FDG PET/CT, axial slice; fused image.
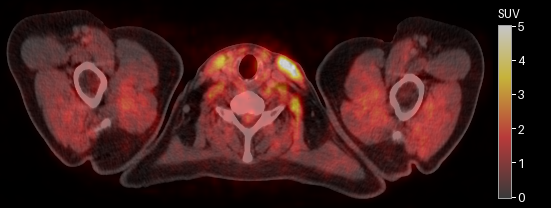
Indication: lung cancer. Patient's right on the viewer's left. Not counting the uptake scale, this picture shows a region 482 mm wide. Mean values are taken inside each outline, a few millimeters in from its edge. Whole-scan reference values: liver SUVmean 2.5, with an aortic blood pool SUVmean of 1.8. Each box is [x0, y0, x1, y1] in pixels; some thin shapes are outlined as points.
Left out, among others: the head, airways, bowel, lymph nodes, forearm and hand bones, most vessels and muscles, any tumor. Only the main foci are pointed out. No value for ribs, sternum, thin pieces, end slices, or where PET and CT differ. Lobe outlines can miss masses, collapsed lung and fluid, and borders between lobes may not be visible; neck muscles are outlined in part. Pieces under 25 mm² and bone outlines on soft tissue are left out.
The slice passes through the lower neck.
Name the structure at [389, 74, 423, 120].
Left humerus, SUVmean 0.7.
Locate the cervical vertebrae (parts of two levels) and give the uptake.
At [232, 93, 263, 112] and [230, 102, 241, 113] and outline 279,105 283,105 280,113 249,137 251,159 244,161 244,134 237,125 221,118 216,106 229,111 244,128 251,128 262,114 and [255, 105, 263, 113]; SUVmean 1.1.
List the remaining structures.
Left scapula: [393, 132, 404, 141]
Left thyroid lobe: [264, 66, 270, 78]
Left deep back muscles (part): [255, 128, 287, 154]; SUVmean 1.1
Right thyroid lobe: [222, 63, 232, 79]
Right scapula: [94, 120, 109, 132]
Right humerus: [74, 62, 106, 107]; SUVmean 0.8
Right deep back muscles (part): [209, 126, 239, 151]; SUVmean 1.1
There is a focus of increased uptake in the lower neck, left of the midline, in front of the spine (peak above SUV 5, the top of the scale), at [278, 57, 299, 77].